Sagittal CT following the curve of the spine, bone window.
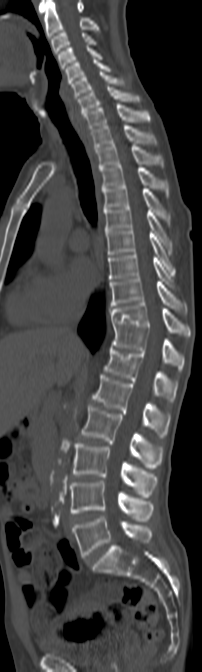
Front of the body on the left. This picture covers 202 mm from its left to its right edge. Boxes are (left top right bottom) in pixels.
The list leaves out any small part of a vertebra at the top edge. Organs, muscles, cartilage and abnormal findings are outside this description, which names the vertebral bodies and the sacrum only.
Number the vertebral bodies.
The C2 vertebra is at (45 0 61 38) (only partly shown). C3 at (52 35 67 48). C4 at (59 51 74 64). The C5 vertebra is at (66 65 81 79). C6 at (73 80 88 93). C7 at (80 94 98 108). The T1 vertebra is at (87 111 105 125). The T2 vertebra is at (93 129 111 143). The T3 vertebra is at (99 147 117 164). The T4 vertebra is at (101 168 123 185). T5: (104 187 128 206). The T6 vertebra is at (106 210 131 229). T7: (107 231 134 254). T8: (109 255 137 278). T9 at (111 279 141 302). T10: (111 306 145 323). T11 at (114 321 147 347). T12: (106 351 141 377). L1 at (97 378 131 407). L2 at (84 408 120 440). The L3 vertebra is at (73 444 108 473). The L4 vertebra is at (70 483 103 512). L5: (73 519 109 552). Sacrum and coccyx at (93 543 179 659).